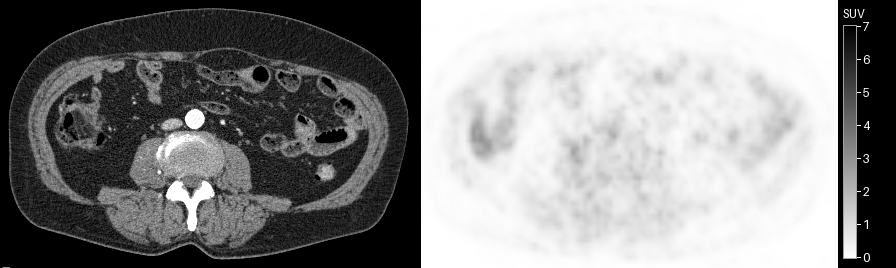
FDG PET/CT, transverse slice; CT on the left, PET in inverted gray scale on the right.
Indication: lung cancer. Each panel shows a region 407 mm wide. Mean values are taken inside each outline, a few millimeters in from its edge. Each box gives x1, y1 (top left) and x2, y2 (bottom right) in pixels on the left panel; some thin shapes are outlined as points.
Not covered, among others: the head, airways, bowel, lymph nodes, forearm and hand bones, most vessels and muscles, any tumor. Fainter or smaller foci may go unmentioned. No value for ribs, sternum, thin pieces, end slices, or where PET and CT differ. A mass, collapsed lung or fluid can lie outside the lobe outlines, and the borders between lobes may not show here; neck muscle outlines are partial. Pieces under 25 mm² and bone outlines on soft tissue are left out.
The slice passes through the abdomen.
Aorta x1=185 y1=110 x2=204 y2=128: SUVmean 1.1. The inferior vena cava is at x1=162 y1=118 x2=181 y2=129. Left deep back muscles x1=199 y1=196 x2=261 y2=241: SUVmean 0.8. Right deep back muscles, x1=111 y1=196 x2=183 y2=240, SUVmean 0.9. The left psoas is at x1=224 y1=144 x2=249 y2=188, SUVmean 0.9. Right psoas x1=131 y1=139 x2=158 y2=183: SUVmean 1.2. The vertebrae (parts of two levels) are at x1=167 y1=136 x2=184 y2=152 and x1=158 y1=147 x2=161 y2=157 and x1=167 y1=181 x2=181 y2=198 and x1=202 y1=182 x2=213 y2=195 and outline 179,187 190,199 201,187 209,195 199,200 195,207 197,221 193,229 188,229 188,209 185,202 171,198.